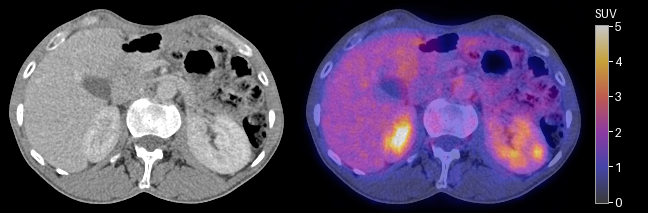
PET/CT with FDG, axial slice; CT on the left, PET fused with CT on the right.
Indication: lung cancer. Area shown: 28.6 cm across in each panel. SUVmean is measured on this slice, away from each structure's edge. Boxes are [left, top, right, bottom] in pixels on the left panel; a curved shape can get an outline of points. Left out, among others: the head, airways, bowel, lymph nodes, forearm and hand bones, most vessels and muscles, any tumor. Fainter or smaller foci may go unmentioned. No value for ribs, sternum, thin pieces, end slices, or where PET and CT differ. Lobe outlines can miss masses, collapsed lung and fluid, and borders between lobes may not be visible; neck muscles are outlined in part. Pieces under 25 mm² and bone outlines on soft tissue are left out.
Abdomen.
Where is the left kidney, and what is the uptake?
At [187, 116, 249, 173]; SUVmean 2.7, above the liver.
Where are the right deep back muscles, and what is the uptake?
At [73, 160, 142, 196]; SUVmean 0.7.
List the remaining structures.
Inferior vena cava: [110, 76, 145, 103]; SUVmean 1.5, below the liver
Right kidney: [83, 107, 119, 161]; SUVmean 3.6, above the liver
Portal and splenic vein: [144, 62, 157, 69]
Left psoas: [176, 128, 185, 147]
Liver: [24, 28, 123, 170]; SUVmean 2.0
Left deep back muscles: [153, 160, 217, 196]; SUVmean 0.8
Aorta: [156, 79, 175, 98]; SUVmean 1.8, similar to the liver
Pancreas: [126, 53, 157, 75]; SUVmean 1.8, similar to the liver
Right ribs: [50, 36, 60, 49] and [24, 62, 34, 76] and [18, 105, 22, 123] and [30, 150, 43, 163]
Vertebra: [126, 99, 180, 136] and outline 136,148 138,150 143,148 149,153 155,150 162,153 162,156 156,158 151,164 149,184 146,187 140,187 146,170 146,162 142,156 138,156; SUVmean 1.8
Gallbladder: [83, 76, 102, 93]
Left ribs: [240, 47, 249, 53] and [258, 71, 266, 84] and [269, 110, 274, 126] and [252, 151, 263, 166]
Right psoas: [120, 125, 126, 141]
On PET there is increased uptake at [92, 124, 111, 149], in or next to the right kidney (peak above SUV 5, the top of the scale).